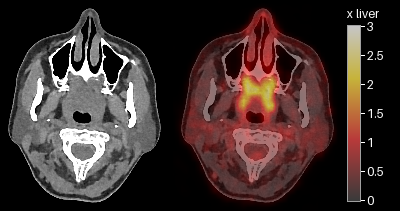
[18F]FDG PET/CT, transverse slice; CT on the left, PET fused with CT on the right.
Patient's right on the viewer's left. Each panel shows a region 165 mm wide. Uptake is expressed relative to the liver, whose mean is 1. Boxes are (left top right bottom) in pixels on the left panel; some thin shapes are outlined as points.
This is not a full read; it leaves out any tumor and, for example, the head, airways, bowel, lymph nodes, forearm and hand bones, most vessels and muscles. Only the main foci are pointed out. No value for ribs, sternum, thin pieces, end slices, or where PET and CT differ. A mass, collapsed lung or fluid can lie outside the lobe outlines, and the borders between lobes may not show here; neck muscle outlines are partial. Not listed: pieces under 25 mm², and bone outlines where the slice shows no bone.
Level of the upper cervical spine.
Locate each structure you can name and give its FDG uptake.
Cervical vertebra (60 129 108 179): mean uptake 0.5 times the liver's.
Focal uptake at the level of the upper neck, near the midline, in front of the spine, at (66 75 103 111): peak uptake 2.5 times the liver's mean.